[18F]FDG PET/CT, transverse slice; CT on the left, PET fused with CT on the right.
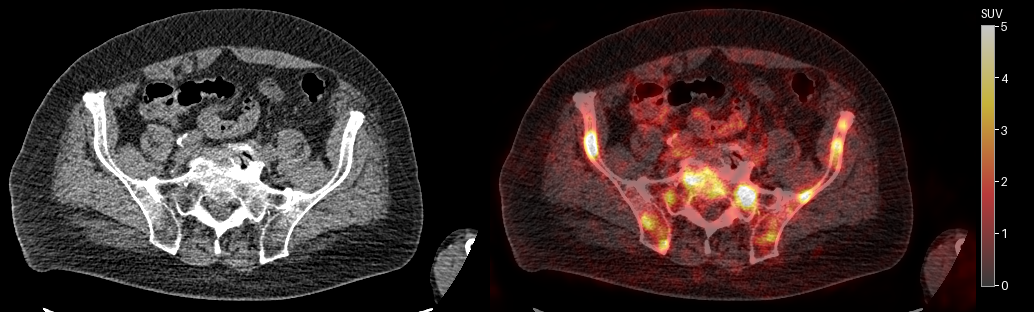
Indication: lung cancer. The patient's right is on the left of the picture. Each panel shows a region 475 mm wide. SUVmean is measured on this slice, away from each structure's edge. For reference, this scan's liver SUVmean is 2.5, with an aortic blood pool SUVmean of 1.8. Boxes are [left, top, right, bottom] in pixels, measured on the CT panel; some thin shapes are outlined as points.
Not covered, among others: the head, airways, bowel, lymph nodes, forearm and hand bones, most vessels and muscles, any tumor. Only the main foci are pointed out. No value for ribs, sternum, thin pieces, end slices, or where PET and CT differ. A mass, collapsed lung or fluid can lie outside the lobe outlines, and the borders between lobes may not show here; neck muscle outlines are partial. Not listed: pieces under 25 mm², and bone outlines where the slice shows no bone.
Pelvic level.
Anatomy and uptake:
- Left iliac artery: [268, 145, 273, 151]
- Right iliac artery: [177, 131, 202, 145]
- Left iliac vein: [248, 140, 273, 164]; SUVmean 1.8, below the liver
- Right iliac vein: [174, 146, 192, 162]
- Left deep back muscles: [225, 229, 253, 268]; SUVmean 0.6
- Right deep back muscles: [183, 226, 212, 262]; SUVmean 0.6
- Left gluteus maximus: [302, 239, 336, 255]
- Right gluteus maximus: [71, 217, 145, 252]; SUVmean 0.4
- Left gluteus medius: [297, 142, 384, 239]; SUVmean 0.5
- Right gluteus medius: [54, 122, 144, 225]; SUVmean 0.5
- Left gluteus minimus: outline 360,128 364,128 367,134 361,162 352,181 343,185 353,168 354,148 357,131
- Right gluteus minimus: [82, 112, 99, 165]
- Left iliopsoas: [274, 112, 347, 188]; SUVmean 0.7
- Right iliopsoas: [106, 116, 173, 176]; SUVmean 0.6
- Left ilium: outline 350,112 362,113 363,121 354,136 348,175 300,217 289,234 286,255 261,263 260,237 267,222 289,206 294,191 313,193 337,172; SUVmean 1.9 outside the foci
- Right ilium: outline 98,92 104,95 102,106 108,154 118,167 135,179 147,181 151,178 151,190 160,203 171,210 179,225 179,244 174,253 166,252 149,240 151,234 145,214 126,185 95,154 94,118 83,95; SUVmean 1.7 outside the focus
- Sacrum: [151, 158, 291, 238]; SUVmean 1.9 away from the foci
Focal uptake in the sacrum, at [246, 186, 265, 206]: peak above SUV 5, the top of the scale. A focus of increased uptake lies in the right ilium, at [95, 132, 106, 156]; peak above SUV 5, the top of the scale. There is a focus of increased uptake in the left ilium (peak above SUV 5, the top of the scale), at [310, 192, 319, 200]. A focus of increased uptake lies in the sacrum, at [195, 175, 212, 186]; peak above SUV 5, the top of the scale. Focal uptake in the left ilium, at [344, 142, 350, 149]: peak SUV 4.6 in this picture.